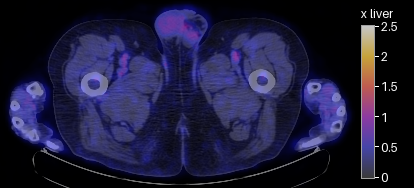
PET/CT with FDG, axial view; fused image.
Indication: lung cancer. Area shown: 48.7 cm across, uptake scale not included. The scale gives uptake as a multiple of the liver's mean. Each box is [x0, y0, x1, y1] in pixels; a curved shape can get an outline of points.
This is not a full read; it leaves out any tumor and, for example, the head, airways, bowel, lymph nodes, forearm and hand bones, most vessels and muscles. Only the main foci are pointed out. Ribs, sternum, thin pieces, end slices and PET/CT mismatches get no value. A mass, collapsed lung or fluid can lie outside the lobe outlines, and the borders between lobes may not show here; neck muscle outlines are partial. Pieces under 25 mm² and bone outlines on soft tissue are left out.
Level of the upper thighs, below the pelvic bones.
Outlined structures:
Left gluteus maximus: [254, 104, 274, 148]; mean uptake 0.2 times the liver's
Right gluteus maximus: [80, 110, 132, 160]; mean uptake 0.3 times the liver's
Left femur: [249, 69, 274, 93]; mean uptake 0.3 times the liver's
Right femur: [81, 72, 107, 96]; mean uptake 0.4 times the liver's